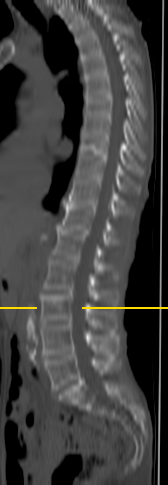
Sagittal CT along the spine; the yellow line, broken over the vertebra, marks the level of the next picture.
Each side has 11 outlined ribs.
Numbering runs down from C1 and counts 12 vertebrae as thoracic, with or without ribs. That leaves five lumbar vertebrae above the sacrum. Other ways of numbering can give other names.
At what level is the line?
Level: L3.
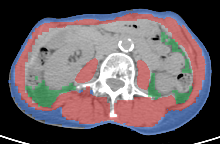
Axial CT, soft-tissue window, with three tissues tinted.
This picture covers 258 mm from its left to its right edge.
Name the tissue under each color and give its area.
Green: visceral fat, 17 cm²
Red: skeletal muscle, 85 cm²
Blue: subcutaneous fat, 46 cm²